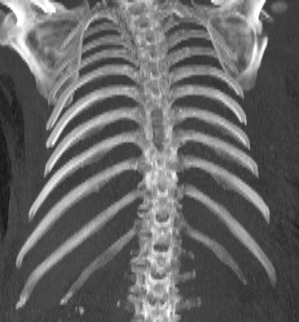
Thick-slab coronal CT projection of the posterior ribs.
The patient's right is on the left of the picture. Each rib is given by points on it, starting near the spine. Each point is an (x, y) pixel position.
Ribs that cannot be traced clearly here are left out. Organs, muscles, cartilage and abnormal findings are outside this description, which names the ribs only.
Right rib 1: (104, 5) (88, 13)
Right rib 2: (110, 17)
Right rib 3: (114, 25) (94, 29)
Right rib 4: (119, 40) (99, 42) (82, 51)
Right rib 5: (122, 53) (102, 55) (82, 64)
Right rib 6: (124, 69) (103, 72) (83, 80)
Right rib 7: (125, 90) (104, 93) (83, 104)
Right rib 8: (125, 113) (104, 119) (84, 130)
Right rib 9: (126, 136) (106, 145) (87, 157)
Right rib 10: (129, 163) (109, 174) (88, 186)
Right rib 11: (131, 196) (110, 211) (89, 229)
Right rib 12: (130, 234) (108, 255) (85, 273)
Left rib 1: (163, 5)
Left rib 2: (166, 14)
Left rib 3: (170, 22) (191, 20)
Left rib 4: (177, 37) (196, 33)
Left rib 5: (181, 54) (201, 50)
Left rib 6: (183, 71) (203, 69) (224, 77)
Left rib 7: (183, 90) (204, 91) (225, 100)
Left rib 8: (183, 112) (204, 115) (225, 126)
Left rib 9: (184, 134) (206, 139) (228, 152)
Left rib 10: (187, 162) (209, 167) (230, 181)
Left rib 11: (189, 190) (210, 203) (231, 222)
Left rib 12: (189, 230) (209, 242) (228, 259)